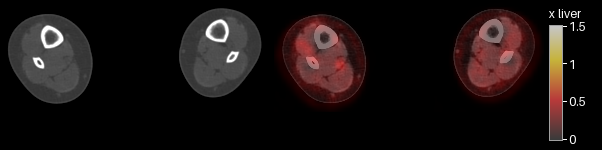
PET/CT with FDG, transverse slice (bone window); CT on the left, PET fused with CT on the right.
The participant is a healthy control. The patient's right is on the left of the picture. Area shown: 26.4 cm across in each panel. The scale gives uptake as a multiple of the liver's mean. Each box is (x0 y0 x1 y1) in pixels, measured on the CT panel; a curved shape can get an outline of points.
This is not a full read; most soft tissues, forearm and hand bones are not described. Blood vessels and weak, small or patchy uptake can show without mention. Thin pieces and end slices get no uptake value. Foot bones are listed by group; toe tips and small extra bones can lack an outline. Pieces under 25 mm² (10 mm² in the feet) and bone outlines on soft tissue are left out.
The slice passes through the lower legs.
Structures:
- Left fibula: (226 50 238 63)
- Right fibula: (32 56 44 68)
- Left tibia: (205 19 229 42); about 0.1 x liver
- Right tibia: (40 25 63 48); about 0.1 x liver